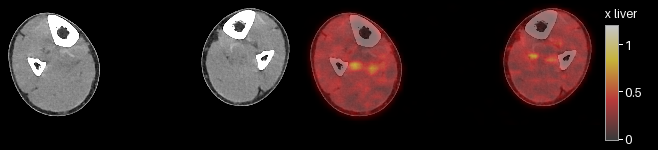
FDG PET/CT, axial slice; left: CT; right: fused PET/CT.
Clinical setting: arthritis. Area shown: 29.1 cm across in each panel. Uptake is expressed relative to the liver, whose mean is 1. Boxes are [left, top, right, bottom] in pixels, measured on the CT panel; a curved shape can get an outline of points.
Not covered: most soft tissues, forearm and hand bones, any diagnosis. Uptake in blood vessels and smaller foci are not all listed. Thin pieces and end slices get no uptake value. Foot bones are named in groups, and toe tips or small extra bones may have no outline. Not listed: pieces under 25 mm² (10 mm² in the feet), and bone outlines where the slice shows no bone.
Lower legs.
Structures:
- Left fibula: [257, 50, 274, 69]
- Right fibula: [28, 58, 45, 75]
- Left tibia: [223, 9, 256, 38]; mean uptake 0.1 times the liver's
- Right tibia: [48, 15, 78, 46]; mean uptake 0.1 times the liver's